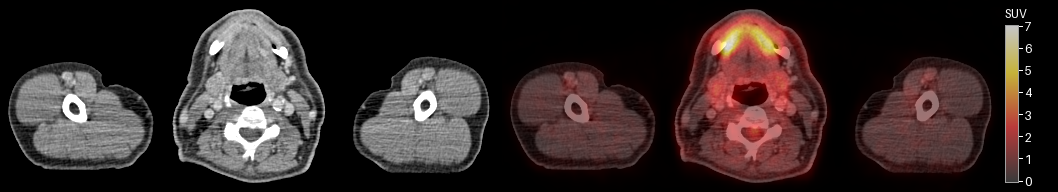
PET/CT with FDG, axial slice; CT on the left, PET fused with CT on the right.
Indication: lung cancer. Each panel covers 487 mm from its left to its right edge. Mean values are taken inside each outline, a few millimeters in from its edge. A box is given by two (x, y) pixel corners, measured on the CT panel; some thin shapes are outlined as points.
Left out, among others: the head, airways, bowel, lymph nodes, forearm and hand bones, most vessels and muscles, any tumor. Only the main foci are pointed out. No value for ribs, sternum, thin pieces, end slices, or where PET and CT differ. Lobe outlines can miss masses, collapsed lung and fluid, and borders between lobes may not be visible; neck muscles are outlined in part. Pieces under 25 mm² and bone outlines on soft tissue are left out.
Level of the middle cervical spine.
Structures:
Left humerus: (413, 91)-(436, 121); SUVmean 0.8
Right humerus: (63, 94)-(86, 123); SUVmean 0.8
Cervical vertebrae (parts of two levels): (243, 106)-(262, 119) and outline (240, 118) (252, 126) (265, 120) (265, 126) (238, 127) (239, 135) (248, 143) (259, 140) (266, 129) (274, 124) (279, 129) (278, 134) (254, 147) (253, 159) (250, 155) (243, 157) (246, 149) (241, 142) (228, 139) (225, 135) (226, 124) (234, 126); SUVmean 1.7
Increased uptake at the level of the middle of the neck, over 4 cm in front of the spine, near the midline covers (217, 25)-(276, 56) (peak above SUV 7, the top of the scale).